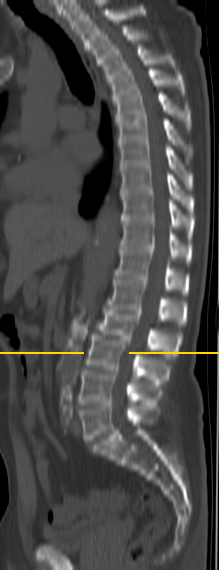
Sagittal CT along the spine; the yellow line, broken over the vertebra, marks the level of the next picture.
Level: L3.
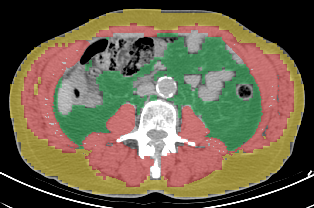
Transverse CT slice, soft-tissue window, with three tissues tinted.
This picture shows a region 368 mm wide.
Tissue areas on this L3 slice:
Yellow: subcutaneous fat, 160 cm²
Red: skeletal muscle, 190 cm²
Green: visceral fat, 125 cm²